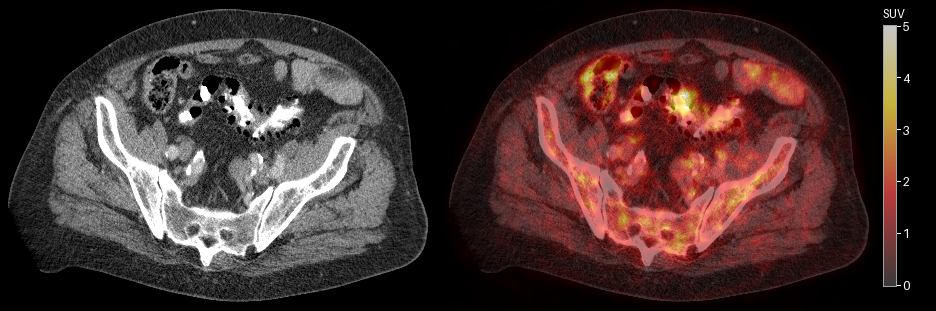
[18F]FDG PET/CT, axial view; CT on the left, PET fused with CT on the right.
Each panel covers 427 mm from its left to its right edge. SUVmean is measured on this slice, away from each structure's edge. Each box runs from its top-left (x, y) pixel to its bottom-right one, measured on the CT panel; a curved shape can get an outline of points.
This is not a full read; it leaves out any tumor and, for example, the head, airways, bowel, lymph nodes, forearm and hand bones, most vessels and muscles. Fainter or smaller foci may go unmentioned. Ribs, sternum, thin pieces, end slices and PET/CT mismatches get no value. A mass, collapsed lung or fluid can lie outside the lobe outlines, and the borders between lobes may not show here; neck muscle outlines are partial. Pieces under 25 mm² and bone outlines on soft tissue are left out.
The slice passes through the pelvis.
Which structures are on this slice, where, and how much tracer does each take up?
Left iliac artery at (271, 152) to (282, 177). Right iliac artery: (166, 146) to (177, 159). The left iliac vein is at (254, 170) to (270, 183) and (237, 164) to (244, 168). Right iliac vein: (178, 144) to (191, 159). Left deep back muscles: (215, 255) to (234, 269). The right deep back muscles are at (175, 250) to (197, 265), SUVmean 0.8. Left gluteus maximus, (252, 234) to (373, 273), SUVmean 0.8. Right gluteus maximus (51, 193) to (162, 257): SUVmean 0.7. The left gluteus medius is at (297, 160) to (391, 229), SUVmean 0.9. Right gluteus medius, (55, 118) to (133, 205), SUVmean 0.8. Left gluteus minimus, outline (362, 146) (370, 147) (378, 159) (338, 196) (315, 199) (345, 176) (352, 155), SUVmean 0.8. The right gluteus minimus is at outline (83, 104) (91, 107) (97, 142) (122, 173) (122, 179) (106, 171) (92, 157) (78, 116), SUVmean 0.6. Left iliopsoas (282, 123) to (354, 179): SUVmean 1.2. Right iliopsoas, (111, 98) to (167, 162), SUVmean 0.9. Left ilium, outline (342, 137) (354, 140) (344, 176) (331, 188) (306, 200) (281, 233) (265, 248) (257, 249) (258, 229) (274, 190) (285, 181) (297, 180) (316, 170) (325, 162) (335, 140), SUVmean 2.0. Right ilium, outline (97, 97) (105, 98) (113, 106) (117, 132) (128, 151) (156, 167) (159, 173) (157, 186) (162, 224) (159, 237) (152, 233) (141, 213) (126, 173) (112, 162) (98, 142), SUVmean 1.8. The sacrum is at (160, 175) to (270, 265), SUVmean 1.9.
There is also increased uptake at (240, 93) to (248, 100) and (242, 104) to (249, 109) (brightest of these: peak SUV 4.9 in this picture).